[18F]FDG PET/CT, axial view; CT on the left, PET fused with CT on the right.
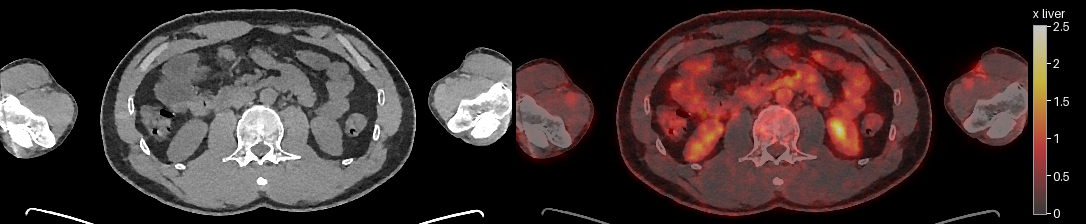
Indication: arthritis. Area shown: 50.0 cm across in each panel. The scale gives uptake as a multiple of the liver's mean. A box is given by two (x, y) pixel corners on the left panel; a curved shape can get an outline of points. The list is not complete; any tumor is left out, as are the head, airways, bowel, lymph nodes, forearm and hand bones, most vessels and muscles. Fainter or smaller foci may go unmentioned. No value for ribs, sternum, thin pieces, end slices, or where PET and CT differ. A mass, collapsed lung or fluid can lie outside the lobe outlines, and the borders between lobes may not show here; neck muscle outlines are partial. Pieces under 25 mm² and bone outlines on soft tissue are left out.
The slice passes through the abdomen.
On this slice:
Left kidney: (312, 118)-(341, 154); mean uptake 1.4 times the liver's
Right kidney: (167, 121)-(205, 160)
Aorta: (259, 87)-(277, 103)
Inferior vena cava: (232, 90)-(254, 106)
Left deep back muscles: (269, 159)-(345, 200); mean uptake 0.2 times the liver's
Right deep back muscles: (174, 164)-(257, 203); mean uptake 0.2 times the liver's
Left psoas: (283, 108)-(305, 147); mean uptake 0.2 times the liver's
Right psoas: (209, 113)-(234, 152); mean uptake 0.2 times the liver's
Left humerus: (450, 81)-(511, 131); mean uptake 0.1 times the liver's
Right humerus: (0, 93)-(54, 146); mean uptake 0.1 times the liver's
Vertebra: (222, 106)-(295, 166); mean uptake 0.6 times the liver's
Right ribs: (127, 98)-(133, 113) and (140, 139)-(150, 154) and (175, 164)-(185, 169)
Left ribs: (378, 90)-(384, 104) and (374, 125)-(379, 140) and (343, 159)-(351, 164)
On PET there is increased uptake at (319, 125)-(325, 134), in or next to the left kidney (peak above 2.5 times the liver's mean, the top of the scale).